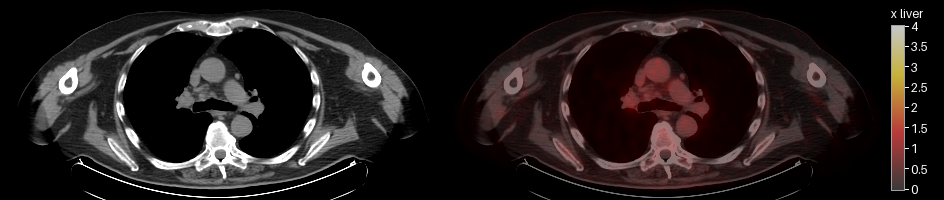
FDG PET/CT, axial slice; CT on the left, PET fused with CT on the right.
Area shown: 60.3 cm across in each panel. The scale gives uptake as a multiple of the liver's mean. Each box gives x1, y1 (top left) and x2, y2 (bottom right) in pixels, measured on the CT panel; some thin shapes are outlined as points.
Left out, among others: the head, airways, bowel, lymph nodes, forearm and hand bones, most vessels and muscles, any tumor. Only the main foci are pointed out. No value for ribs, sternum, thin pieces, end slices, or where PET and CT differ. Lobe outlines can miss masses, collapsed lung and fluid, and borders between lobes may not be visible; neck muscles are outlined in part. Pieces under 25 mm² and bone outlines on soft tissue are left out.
Chest.
Left lower lobe, x1=239 y1=112 x2=305 y2=157, mean uptake 0.2 times the liver's. Right lower lobe, x1=150 y1=113 x2=211 y2=161, mean uptake 0.2 times the liver's. Left upper lobe, x1=218 y1=30 x2=310 y2=116, mean uptake 0.1 times the liver's. Right upper lobe x1=124 y1=33 x2=211 y2=145: mean uptake 0.2 times the liver's. The aorta is at x1=200 y1=58 x2=225 y2=81 and x1=230 y1=115 x2=252 y2=137, mean uptake 0.8 times the liver's. Pulmonary artery, x1=225 y1=81 x2=262 y2=114, mean uptake 0.7 times the liver's. Left deep back muscles at x1=226 y1=166 x2=253 y2=176. Right deep back muscles, x1=190 y1=166 x2=219 y2=179, mean uptake 0.3 times the liver's. The left humerus is at x1=362 y1=62 x2=379 y2=85, mean uptake 0.3 times the liver's. Right humerus, x1=59 y1=67 x2=77 y2=92, mean uptake 0.3 times the liver's. Left scapula: outline 326,132 328,132 328,137 320,148 302,164 299,163 299,160 306,155 313,143. Right scapula at outline 109,137 114,139 127,153 137,166 137,169 132,169 115,152 108,141. Sternum at x1=206 y1=22 x2=231 y2=35. Vertebrae (parts of two levels) at x1=206 y1=123 x2=231 y2=146 and outline 225,145 232,157 246,165 244,168 229,162 214,162 200,170 196,169 199,164 210,157 212,147 and x1=219 y1=165 x2=225 y2=177. The right ribs are at x1=169 y1=26 x2=181 y2=32 and x1=131 y1=45 x2=144 y2=61 and x1=118 y1=75 x2=125 y2=91 and x1=117 y1=103 x2=123 y2=120 and x1=126 y1=130 x2=139 y2=148 and outline 206,144 210,149 210,155 197,164 165,169 152,162 155,159 165,163 183,163 203,153. The left ribs are at x1=253 y1=22 x2=274 y2=34 and x1=294 y1=47 x2=307 y2=62 and x1=311 y1=72 x2=318 y2=85 and x1=313 y1=95 x2=319 y2=109 and x1=304 y1=120 x2=314 y2=136 and outline 233,141 239,151 255,160 245,162 234,156 229,151 229,145 and outline 293,148 296,148 295,151 287,159 276,163 264,163.